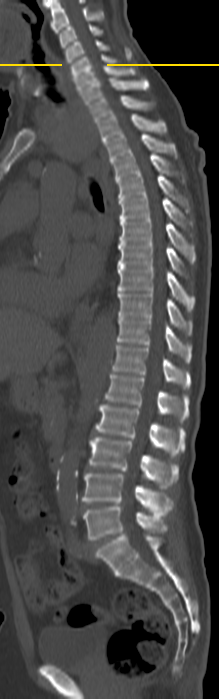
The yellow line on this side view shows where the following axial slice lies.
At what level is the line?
The line crosses the C5 vertebral body.
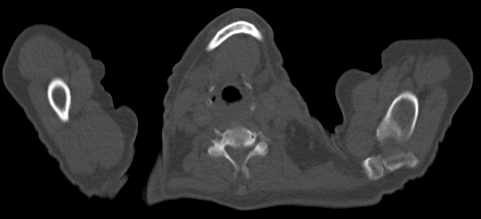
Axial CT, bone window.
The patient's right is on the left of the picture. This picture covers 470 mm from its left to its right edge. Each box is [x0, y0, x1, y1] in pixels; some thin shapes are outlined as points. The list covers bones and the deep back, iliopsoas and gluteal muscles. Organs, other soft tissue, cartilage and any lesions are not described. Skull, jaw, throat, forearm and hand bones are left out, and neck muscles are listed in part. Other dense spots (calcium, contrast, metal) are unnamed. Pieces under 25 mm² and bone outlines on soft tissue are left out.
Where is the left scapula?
At [382, 146, 417, 170].
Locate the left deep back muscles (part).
At [249, 159, 271, 184].
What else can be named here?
Left clavicle: [362, 157, 383, 178]
Right deep back muscles (part): [211, 168, 225, 181]
Left humerus: [376, 90, 418, 145]
Part of C6: [254, 140, 267, 152]
C5 vertebra: outline 238,126 252,133 260,131 268,139 257,135 251,144 223,146 239,166 234,176 232,162 223,155 211,155 208,150 214,144 212,140 223,138 215,130 223,133 and [241, 150, 267, 176]
Right humerus: [47, 76, 71, 122]